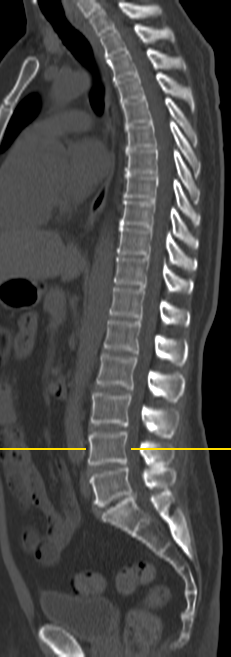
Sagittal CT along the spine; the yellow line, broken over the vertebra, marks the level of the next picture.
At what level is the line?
The slice is at L4.
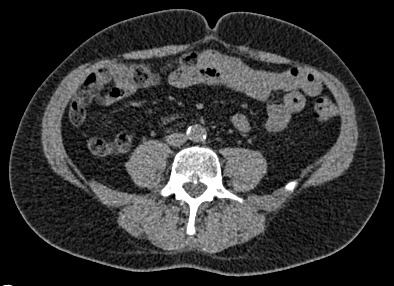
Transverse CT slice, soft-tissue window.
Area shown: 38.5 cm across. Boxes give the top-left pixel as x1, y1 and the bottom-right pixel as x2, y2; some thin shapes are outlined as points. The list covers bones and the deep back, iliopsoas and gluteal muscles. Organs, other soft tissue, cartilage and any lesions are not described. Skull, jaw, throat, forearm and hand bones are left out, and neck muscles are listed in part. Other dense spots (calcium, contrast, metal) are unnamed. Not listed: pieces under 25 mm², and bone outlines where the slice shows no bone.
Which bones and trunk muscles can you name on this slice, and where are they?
On this slice:
L4: outline 189,147 211,150 219,163 223,188 242,200 216,194 211,200 203,200 194,215 192,234 187,233 190,204 185,199 177,199 174,193 163,194 172,174 173,160 178,152
Left iliac bone: x1=281 y1=180 x2=296 y2=193
Left paraspinal muscles: x1=200 y1=201 x2=263 y2=250
Right paraspinal muscles: x1=121 y1=200 x2=186 y2=246
Left psoas muscle: x1=223 y1=147 x2=263 y2=189
Right psoas muscle: x1=129 y1=141 x2=169 y2=185